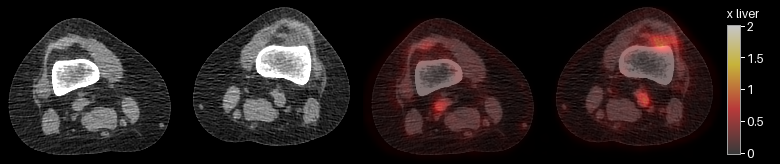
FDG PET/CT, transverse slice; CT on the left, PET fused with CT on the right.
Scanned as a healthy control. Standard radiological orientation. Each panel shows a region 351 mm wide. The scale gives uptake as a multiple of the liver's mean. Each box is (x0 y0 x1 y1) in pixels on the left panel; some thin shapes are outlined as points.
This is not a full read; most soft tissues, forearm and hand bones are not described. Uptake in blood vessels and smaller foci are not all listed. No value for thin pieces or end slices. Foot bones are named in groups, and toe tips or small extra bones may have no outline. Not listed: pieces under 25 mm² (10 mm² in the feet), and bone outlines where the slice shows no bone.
At or near the knees.
Structures:
Left femur: (255 45 311 84); about 0.1 x liver
Right femur: (52 59 99 95); about 0.1 x liver
Focal uptake in the left knee region, next to the left femur, at (291 38 302 47): up to 1.0 x liver. A blood vessel, other physiologic uptake, inflammation or a lesion can look like this.